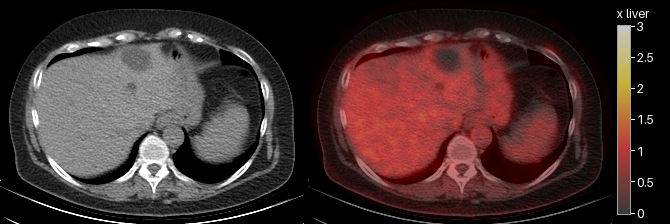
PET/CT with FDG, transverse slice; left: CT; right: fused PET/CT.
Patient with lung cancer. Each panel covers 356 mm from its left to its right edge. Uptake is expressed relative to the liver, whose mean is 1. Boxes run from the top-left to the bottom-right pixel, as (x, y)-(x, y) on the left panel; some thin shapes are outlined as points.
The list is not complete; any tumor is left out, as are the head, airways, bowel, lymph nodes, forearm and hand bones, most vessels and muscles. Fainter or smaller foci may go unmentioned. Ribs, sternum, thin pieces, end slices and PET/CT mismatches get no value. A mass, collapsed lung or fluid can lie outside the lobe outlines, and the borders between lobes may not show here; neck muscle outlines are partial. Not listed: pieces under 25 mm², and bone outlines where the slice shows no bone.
Level of the lung bases and upper abdomen.
The liver is at (37, 43)-(179, 174), here 0.9 times the whole liver's mean. Left lower lobe outline (185, 134) (192, 156) (206, 165) (230, 165) (247, 153) (253, 144) (256, 143) (256, 146) (248, 159) (228, 177) (218, 182) (202, 182) (183, 173) (175, 164) (174, 155) (183, 145): mean uptake 0.3 times the liver's. Right lower lobe: outline (140, 139) (132, 165) (125, 173) (101, 183) (88, 183) (81, 180) (100, 178) (120, 169) (130, 159) (134, 146). Right middle lobe at (52, 48)-(96, 61). Left upper lobe: (220, 50)-(246, 64). Spleen, (193, 107)-(246, 161), mean uptake 0.6 times the liver's. Stomach, (169, 47)-(203, 125), mean uptake 0.9 times the liver's. Aorta (162, 125)-(183, 147): mean uptake 0.8 times the liver's. Inferior vena cava at (131, 120)-(143, 127). The left deep back muscles are at (157, 180)-(196, 197), mean uptake 0.4 times the liver's. The right deep back muscles are at (109, 179)-(149, 198), mean uptake 0.5 times the liver's. Vertebrae (parts of two levels): (139, 136)-(167, 174) and (142, 174)-(164, 190). The right ribs are at (62, 44)-(74, 52) and (34, 70)-(41, 87) and (32, 110)-(37, 126) and (48, 158)-(80, 186) and (118, 175)-(126, 180). Left ribs at (238, 50)-(253, 64) and (261, 82)-(267, 99) and (260, 119)-(265, 135) and (219, 160)-(251, 187).